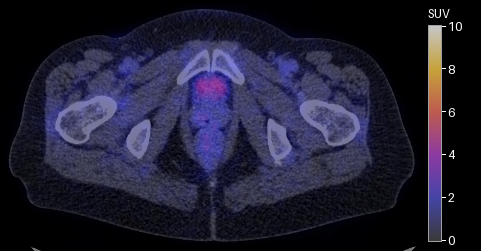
[18F]FDG PET/CT, axial slice; PET fused with CT.
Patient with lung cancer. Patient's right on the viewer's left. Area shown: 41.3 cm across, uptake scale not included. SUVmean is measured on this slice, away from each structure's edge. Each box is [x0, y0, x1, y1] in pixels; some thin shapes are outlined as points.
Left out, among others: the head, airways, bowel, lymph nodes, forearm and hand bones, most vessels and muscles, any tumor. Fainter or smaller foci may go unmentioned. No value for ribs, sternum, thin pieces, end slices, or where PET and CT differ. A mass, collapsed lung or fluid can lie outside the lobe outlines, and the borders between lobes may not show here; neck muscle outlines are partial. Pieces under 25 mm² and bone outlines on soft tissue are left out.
Pelvis.
The bladder is at [198, 76, 224, 89], SUV up to 4.4 here. Left femoral artery at [290, 61, 297, 70]. Left gluteus maximus, [227, 146, 366, 210], mean SUV 0.5. Right gluteus maximus, [50, 144, 194, 208], mean SUV 0.6. Left iliopsoas muscle [302, 74, 327, 96]: mean SUV 0.8. Right iliopsoas muscle [90, 71, 115, 91]: mean SUV 0.8. Left ischium, [267, 118, 290, 165], mean SUV 1.0. Left pubis [211, 47, 243, 85]: mean SUV 1.4. The right ischium is at [127, 120, 149, 157], mean SUV 0.9. The right pubis is at [178, 49, 209, 85], mean SUV 1.2. The left femur is at [299, 99, 359, 145], mean SUV 0.9. The right femur is at [55, 95, 116, 143], mean SUV 0.8.
On PET there is increased uptake at [212, 81, 220, 89], in or next to the bladder (SUV up to 4.4 here).